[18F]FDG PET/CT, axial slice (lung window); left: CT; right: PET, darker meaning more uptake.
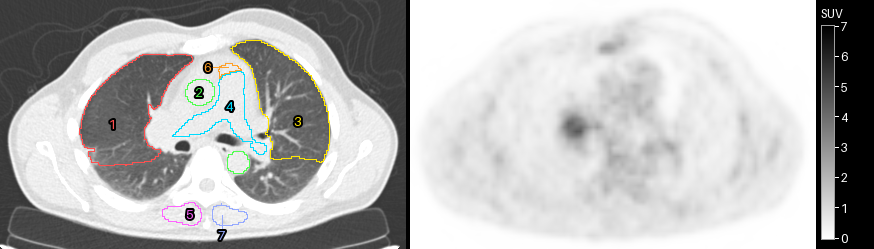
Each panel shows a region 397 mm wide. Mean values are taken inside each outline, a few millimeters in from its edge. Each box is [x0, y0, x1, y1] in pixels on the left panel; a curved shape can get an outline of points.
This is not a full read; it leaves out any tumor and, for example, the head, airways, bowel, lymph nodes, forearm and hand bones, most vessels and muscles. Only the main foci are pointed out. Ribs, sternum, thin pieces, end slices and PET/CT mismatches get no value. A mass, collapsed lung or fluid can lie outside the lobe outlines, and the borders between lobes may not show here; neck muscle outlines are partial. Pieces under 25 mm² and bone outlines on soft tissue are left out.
Thoracic level.
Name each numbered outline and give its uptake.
1: right upper lobe, SUVmean 0.5
2: aorta, SUVmean 1.4
3: left upper lobe, SUVmean 0.5
4: pulmonary artery, SUVmean 1.5
5: right deep back muscles, SUVmean 0.8
6: right ventricular outflow tract at its junction with the pulmonary artery
7: left deep back muscles, SUVmean 0.8
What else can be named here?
Left lower lobe: [235, 157, 321, 202]; SUVmean 0.7
Right lower lobe: [93, 151, 191, 199]; SUVmean 0.7
Left scapula: outline 365,140 369,140 371,143 370,151 345,172 340,183 326,196 325,193 336,182 343,169 356,159 360,145
Right scapula: outline 43,141 50,144 59,173 68,186 86,202 87,209 83,208 80,201 62,182 51,159 37,148 37,143
Sternum: [184, 35, 218, 53]
Vertebrae (parts of two levels): [173, 148, 240, 207] and [204, 219, 209, 227]; SUVmean 1.6
Right ribs: [79, 80, 100, 107] and [68, 120, 77, 139] and [76, 151, 87, 171] and [178, 169, 189, 185] and outline 98,186 128,202 144,206 143,210 122,210 111,205 99,195 96,190
Left ribs: [295, 55, 320, 84] and [329, 105, 338, 138] and [318, 154, 335, 184] and outline 226,173 249,199 266,205 297,202 297,207 284,213 265,213 248,207 223,182
A focus of increased uptake lies in the chest, right of the midline, at [153, 116, 174, 137]; peak SUV 4.6 in this picture.